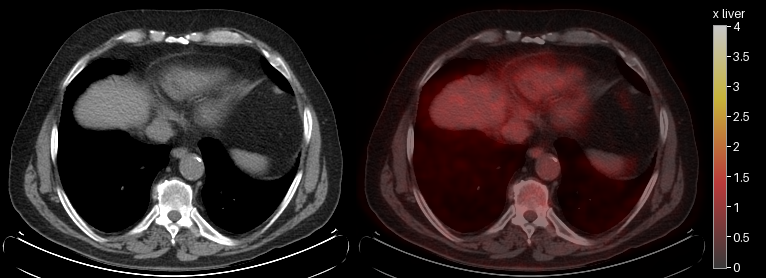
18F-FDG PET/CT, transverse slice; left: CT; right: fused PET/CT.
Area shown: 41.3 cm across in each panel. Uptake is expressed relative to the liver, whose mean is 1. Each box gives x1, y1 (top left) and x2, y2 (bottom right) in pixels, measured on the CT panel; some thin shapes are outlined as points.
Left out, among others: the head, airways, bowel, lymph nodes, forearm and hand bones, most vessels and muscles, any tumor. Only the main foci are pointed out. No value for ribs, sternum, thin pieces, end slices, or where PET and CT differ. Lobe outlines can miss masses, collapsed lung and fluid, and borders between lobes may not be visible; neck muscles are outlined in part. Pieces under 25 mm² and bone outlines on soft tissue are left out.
Lower chest and upper abdomen.
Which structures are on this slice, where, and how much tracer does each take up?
Liver, x1=75 y1=80 x2=146 y2=127, here 0.8 times the whole liver's mean. Left lower lobe, x1=199 y1=139 x2=297 y2=233, mean uptake 0.3 times the liver's. The right lower lobe is at x1=59 y1=106 x2=169 y2=232, mean uptake 0.4 times the liver's. Right middle lobe at outline 98,60 123,61 125,68 122,72 111,72 91,79 77,93 72,104 62,107 66,89 75,76. Left upper lobe at outline 262,59 286,79 292,92 281,88 266,72. Spleen at x1=232 y1=149 x2=266 y2=170. Myocardium: x1=197 y1=100 x2=222 y2=126. Right atrium at x1=150 y1=96 x2=174 y2=122. Right ventricle at x1=164 y1=69 x2=223 y2=101. The aorta is at x1=179 y1=155 x2=204 y2=179, mean uptake 0.6 times the liver's. Inferior vena cava: x1=146 y1=120 x2=173 y2=142. Left deep back muscles x1=178 y1=230 x2=215 y2=254: mean uptake 0.3 times the liver's. Right deep back muscles x1=129 y1=228 x2=168 y2=251: mean uptake 0.3 times the liver's. Sternum at x1=166 y1=37 x2=187 y2=43. The vertebrae (parts of two levels) are at x1=156 y1=180 x2=191 y2=225 and x1=158 y1=222 x2=178 y2=236, mean uptake 0.7 times the liver's. Right ribs at x1=63 y1=63 x2=81 y2=87 and x1=51 y1=129 x2=57 y2=160 and outline 59,192 64,194 81,221 104,241 92,238 78,226 64,207 and outline 156,206 158,213 149,225 141,232 129,234. The left ribs are at x1=275 y1=61 x2=289 y2=79 and x1=304 y1=110 x2=311 y2=142 and outline 299,174 298,183 290,199 279,215 264,229 279,211 284,198 and outline 193,209 207,225 222,236 234,240 235,243 225,244 205,236 191,215.